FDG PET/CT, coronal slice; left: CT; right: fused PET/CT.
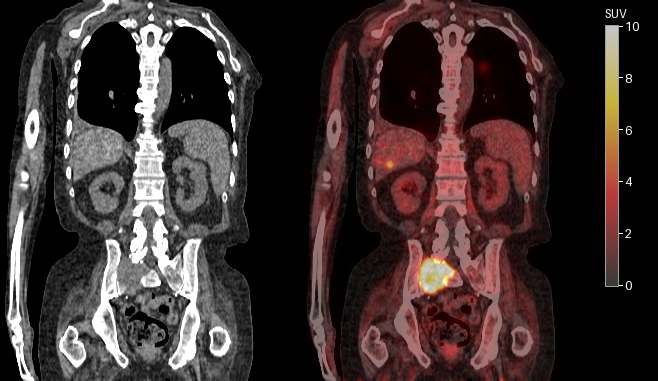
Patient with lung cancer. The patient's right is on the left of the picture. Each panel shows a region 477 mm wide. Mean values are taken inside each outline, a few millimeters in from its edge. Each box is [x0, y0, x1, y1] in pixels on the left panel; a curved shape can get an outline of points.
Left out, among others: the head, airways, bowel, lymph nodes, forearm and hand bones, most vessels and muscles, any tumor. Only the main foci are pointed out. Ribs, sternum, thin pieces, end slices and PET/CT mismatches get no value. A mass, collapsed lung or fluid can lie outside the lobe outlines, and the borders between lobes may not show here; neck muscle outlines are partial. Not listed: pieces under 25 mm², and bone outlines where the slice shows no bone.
The plane lies in the back part of the trunk.
Outlined structures:
- Right adrenal: [121, 154, 126, 162]
- Left kidney: [171, 156, 206, 209]; mean SUV 2.3
- Right kidney: [88, 171, 123, 213]; mean SUV 2.1
- Liver: [71, 128, 121, 181]; mean SUV 2.1 away from the focus
- Lower lobe of the left lung: [161, 28, 232, 138]; mean SUV 0.3
- Lower lobe of the right lung: [76, 53, 138, 140]; mean SUV 0.4
- Upper lobe of the right lung: [78, 23, 134, 91]; mean SUV 0.3
- Spleen: [182, 120, 229, 194]; mean SUV 2.0
- Stomach with its contents: [169, 124, 185, 136]; mean SUV 1.6
- Aorta: [155, 58, 171, 119]; mean SUV 1.4
- Left paraspinal muscles: [154, 9, 170, 27]; mean SUV 1.2
- Right paraspinal muscles: [129, 8, 147, 25] and [124, 235, 128, 239]; mean SUV 1.1
- Left gluteus maximus: [216, 282, 234, 324] and [206, 364, 220, 380]; mean SUV 1.3
- Right gluteus maximus: [63, 282, 81, 311]
- Left gluteus medius: [198, 248, 225, 324]; mean SUV 1.6
- Right gluteus medius: outline 102,246 104,246 106,254 100,286 93,291 91,296 82,298 81,309 75,322 70,326 65,326 66,312 72,302 82,296 94,265 101,256; mean SUV 1.3
- Right gluteus minimus: [82, 310, 92, 322]
- Left psoas muscle: outline 166,182 168,202 170,203 170,207 173,210 173,215 175,216 175,219 171,217 168,205 165,200
- Right psoas muscle: outline 130,184 132,193 130,207 126,219 121,220 122,212 125,211 127,204 127,195 129,194
- Left pelvic bone: [169, 238, 199, 369]; mean SUV 1.9
- Right iliac bone, acetabulum and ischium: outline 108,238 115,240 119,250 119,258 115,270 117,296 110,297 107,303 111,308 112,318 114,319 115,339 118,350 128,360 125,367 122,367 106,348 106,343 92,324 94,313 101,305 102,282 108,262 106,245; mean SUV 1.6
- Sacrum: [116, 259, 159, 294] and [158, 253, 182, 292]; mean SUV 1.8 away from the focus
- Left femur: [210, 327, 229, 356]; mean SUV 1.1
- Right femur: [59, 325, 84, 367]; mean SUV 1.1
- Right humerus: [25, 109, 38, 147] and [21, 171, 27, 181]; mean SUV 1.0
- Left scapula: outline 207,13 209,22 217,28 225,39 227,39 230,53 238,62 238,70 234,70 230,63 230,54 226,41 212,29 205,18
- Right scapula: outline 104,0 111,1 104,10 101,10 98,14 92,14 91,18 86,19 87,22 82,23 78,37 71,37 69,32 71,30 77,30 82,21 90,14 90,11 97,11 103,8
- Vertebrae (parts of 16 levels): [148, 2, 152, 8] and [148, 15, 152, 20] and [131, 21, 136, 27] and [166, 21, 170, 27] and [140, 24, 161, 33] and [139, 32, 160, 50] and [140, 53, 158, 67] and [140, 68, 157, 80] and [139, 81, 156, 93] and [138, 94, 156, 108] and [140, 109, 153, 121] and [143, 124, 150, 127] and [141, 131, 152, 136] and [136, 139, 161, 155] and [133, 158, 163, 175] and [134, 180, 163, 198] and [132, 203, 163, 215] and [133, 220, 145, 249] and [153, 220, 167, 247] and [174, 225, 177, 230] and [119, 227, 121, 232] and [130, 238, 135, 250] and [152, 238, 167, 258] and [133, 246, 146, 258]; mean SUV 2.4
- Right ribs: [120, 19, 129, 27] and [132, 32, 139, 44] and [82, 36, 90, 48] and [137, 45, 139, 52] and [74, 60, 79, 72] and [70, 79, 76, 89] and [68, 96, 73, 108] and [66, 120, 70, 134] and [63, 145, 67, 155] and [66, 167, 69, 177] and [69, 188, 73, 196]
- Left ribs: [176, 19, 190, 25] and [197, 26, 214, 40] and [161, 34, 170, 42] and [160, 45, 163, 53] and [216, 51, 223, 65] and [224, 73, 229, 83] and [228, 90, 232, 102] and [230, 114, 234, 130] and [233, 143, 235, 155] and [230, 173, 234, 185] and [222, 191, 226, 202]
An area of increased uptake lies at the edge of the sacrum, covering [115, 257, 152, 294]; peak above the display maximum of SUV 10. There is a focus of increased uptake in the liver (SUV up to 7.0 here), at [83, 161, 90, 168].